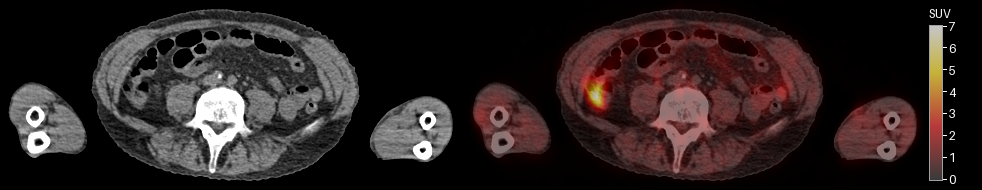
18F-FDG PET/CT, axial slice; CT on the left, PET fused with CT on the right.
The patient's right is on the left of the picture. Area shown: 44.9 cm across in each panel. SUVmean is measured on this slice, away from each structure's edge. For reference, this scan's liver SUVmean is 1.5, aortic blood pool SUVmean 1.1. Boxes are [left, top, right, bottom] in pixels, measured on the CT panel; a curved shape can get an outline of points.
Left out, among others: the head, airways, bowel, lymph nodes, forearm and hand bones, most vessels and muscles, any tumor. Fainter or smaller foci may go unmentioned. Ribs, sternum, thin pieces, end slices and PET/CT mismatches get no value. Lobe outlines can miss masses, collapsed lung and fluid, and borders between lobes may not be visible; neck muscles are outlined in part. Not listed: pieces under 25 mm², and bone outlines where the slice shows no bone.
Level of the iliac crests.
| Structure | Location | Uptake |
|---|---|---|
| left common iliac artery | [227, 76, 237, 84] | - |
| right common iliac artery | [215, 71, 222, 78] | - |
| left deep back muscles | [221, 141, 280, 173] | SUVmean 0.8 |
| right deep back muscles | [152, 131, 206, 169] | SUVmean 0.8 |
| left psoas | [249, 90, 273, 121] | SUVmean 0.9 |
| right psoas | [167, 84, 194, 116] | SUVmean 0.9 |
| left ilium | [301, 119, 322, 133] | - |
| vertebra | [187, 88, 249, 172] | SUVmean 0.8 |
Further areas of uptake in the abdomen or pelvis: [125, 85, 137, 105]; peak SUV 6.6 in this picture.